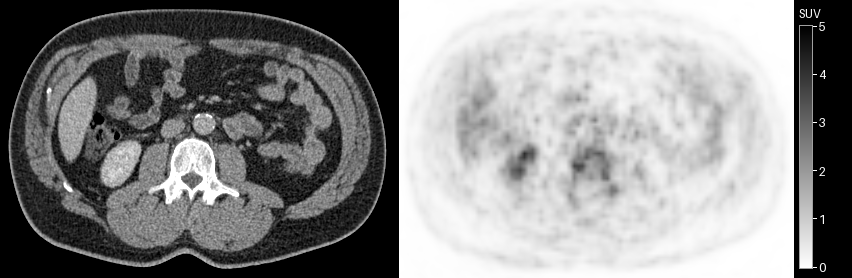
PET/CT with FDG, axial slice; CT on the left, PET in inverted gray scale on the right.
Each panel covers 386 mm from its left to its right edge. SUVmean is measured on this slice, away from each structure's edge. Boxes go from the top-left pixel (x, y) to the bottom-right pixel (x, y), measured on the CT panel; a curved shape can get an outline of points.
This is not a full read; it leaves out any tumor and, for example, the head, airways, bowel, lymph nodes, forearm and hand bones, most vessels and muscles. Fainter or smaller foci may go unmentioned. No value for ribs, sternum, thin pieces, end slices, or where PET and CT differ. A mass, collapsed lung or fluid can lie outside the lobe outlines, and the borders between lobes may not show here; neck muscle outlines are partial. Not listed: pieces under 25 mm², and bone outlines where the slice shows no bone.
Abdominal level.
[{"structure": "right kidney", "location": "(100, 140) to (141, 187)", "uptake": "SUVmean 2.5"}, {"structure": "liver", "location": "(57, 77) to (96, 160)", "uptake": "SUVmean 1.8"}, {"structure": "aorta", "location": "(193, 114) to (215, 134)", "uptake": "SUVmean 1.3"}, {"structure": "inferior vena cava", "location": "(160, 120) to (184, 137)", "uptake": "SUVmean 1.5"}, {"structure": "left deep back muscles", "location": "(194, 197) to (267, 247)", "uptake": "SUVmean 0.6"}, {"structure": "right deep back muscles", "location": "(111, 195) to (184, 244)", "uptake": "SUVmean 0.7"}, {"structure": "left psoas", "location": "(217, 145) to (244, 182)", "uptake": "SUVmean 1.0"}, {"structure": "right psoas", "location": "(140, 143) to (167, 184)", "uptake": "SUVmean 0.7"}, {"structure": "vertebra", "location": "outline (190, 138) (204, 141) (209, 146) (216, 179) (238, 192) (236, 196) (224, 191) (217, 194) (210, 204) (204, 188) (197, 188) (190, 197) (188, 189) (180, 187) (167, 202) (163, 188) (150, 191) (170, 177) (174, 149)", "uptake": "SUVmean 2.3"}]